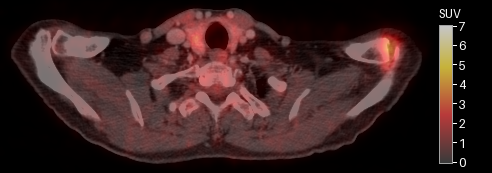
[18F]FDG PET/CT, transverse slice; fused image.
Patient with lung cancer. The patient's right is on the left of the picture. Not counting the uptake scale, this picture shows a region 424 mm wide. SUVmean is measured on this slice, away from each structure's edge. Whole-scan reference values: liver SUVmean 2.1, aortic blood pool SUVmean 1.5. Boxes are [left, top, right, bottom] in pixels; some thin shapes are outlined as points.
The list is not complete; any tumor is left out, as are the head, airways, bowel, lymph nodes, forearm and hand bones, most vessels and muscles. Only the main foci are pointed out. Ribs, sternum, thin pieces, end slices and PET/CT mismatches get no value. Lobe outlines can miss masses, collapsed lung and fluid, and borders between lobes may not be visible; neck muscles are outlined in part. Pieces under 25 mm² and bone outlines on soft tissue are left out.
The slice passes through the thoracic inlet.
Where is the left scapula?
Outline 391,71 391,84 387,93 354,116 347,115 and [291, 91, 309, 116] and [394, 47, 400, 64].
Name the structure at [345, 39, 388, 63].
Left clavicle, SUVmean about 1.0.
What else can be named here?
Left ribs: [268, 77, 286, 90] and outline 238,86 241,86 254,98 260,100 266,107 267,115 261,115 256,112 238,91
Right thyroid lobe: [186, 24, 206, 55]
Right deep back muscles: [182, 108, 210, 135]; SUVmean about 0.7
Right clavicle: [52, 31, 109, 56]; SUVmean about 0.6
Right ribs: outline 195,67 197,67 197,72 194,76 181,76 171,79 161,89 156,89 153,86 153,80 and [170, 102, 182, 109]
Vertebrae (parts of two levels): [199, 62, 235, 86] and [196, 93, 207, 99] and [227, 93, 252, 118] and [199, 97, 229, 122] and [179, 99, 198, 115]; SUVmean about 1.7
Left deep back muscles: [222, 110, 249, 136]; SUVmean about 0.6
Left thyroid lobe: [223, 21, 242, 51]
Right scapula: outline 40,30 49,32 52,38 50,58 54,67 98,118 83,114 68,97 38,76 30,45 and [127, 94, 141, 123]; SUVmean about 0.4
A focus of increased uptake lies at the level of the lower neck or upper chest, 17 cm left of the midline, next to the left clavicle and the left scapula, at [386, 38, 395, 58]; peak SUV 3.9 in this picture.